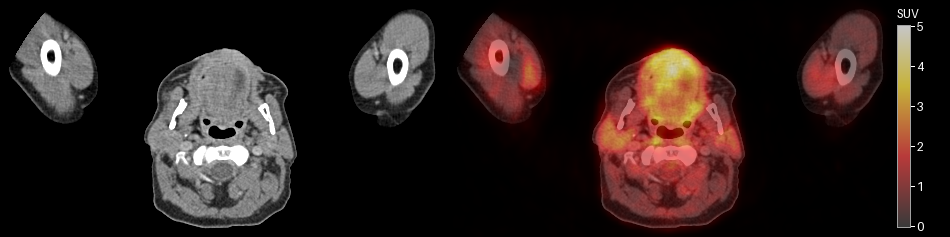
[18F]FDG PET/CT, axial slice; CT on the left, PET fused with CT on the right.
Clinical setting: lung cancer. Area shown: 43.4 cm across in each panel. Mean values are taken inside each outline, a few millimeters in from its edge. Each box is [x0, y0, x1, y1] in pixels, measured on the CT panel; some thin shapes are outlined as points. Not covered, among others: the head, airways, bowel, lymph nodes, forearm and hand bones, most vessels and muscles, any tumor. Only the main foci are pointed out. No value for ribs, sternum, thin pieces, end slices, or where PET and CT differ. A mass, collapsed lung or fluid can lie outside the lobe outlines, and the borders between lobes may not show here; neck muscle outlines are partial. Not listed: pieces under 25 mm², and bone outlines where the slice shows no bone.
Level of the upper cervical spine.
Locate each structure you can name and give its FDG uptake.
| Structure | Location | Uptake |
|---|---|---|
| left humerus | [387, 48, 407, 85] | SUVmean 0.6 |
| right humerus | [41, 39, 60, 75] | SUVmean 1.5 |
| cervical vertebrae (parts of two levels) | [207, 145, 247, 164] and [193, 147, 204, 164] and [176, 152, 186, 163] | - |
Increased uptake at the level of the upper neck, over 4 cm in front of the spine, near the midline covers [197, 49, 252, 122] (peak SUV 4.6 in this picture). A focus of increased uptake lies at the level of the upper neck, left of the midline, in front of the spine, at [223, 101, 253, 124]; peak SUV 3.7 in this picture. A focus of increased uptake lies at the level of the upper neck, near the midline, next to the spine, at [204, 137, 212, 144]; peak SUV 3.5 in this picture.